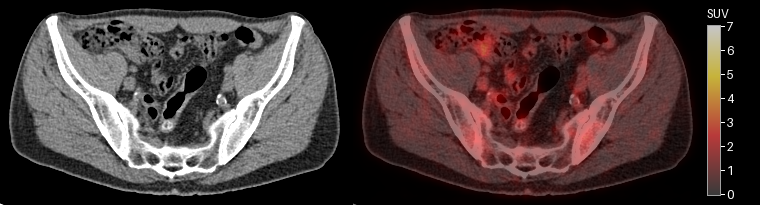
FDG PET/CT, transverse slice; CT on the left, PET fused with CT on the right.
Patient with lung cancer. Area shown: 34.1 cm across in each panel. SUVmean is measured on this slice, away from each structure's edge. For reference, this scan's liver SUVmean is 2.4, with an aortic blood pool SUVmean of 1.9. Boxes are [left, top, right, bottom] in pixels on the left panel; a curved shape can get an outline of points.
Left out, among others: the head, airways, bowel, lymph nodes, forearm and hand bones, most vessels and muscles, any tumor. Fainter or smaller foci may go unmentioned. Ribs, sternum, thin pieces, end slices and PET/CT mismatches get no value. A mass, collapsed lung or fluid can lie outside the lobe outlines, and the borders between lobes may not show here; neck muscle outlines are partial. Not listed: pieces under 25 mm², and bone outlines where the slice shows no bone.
The slice passes through the pelvis.
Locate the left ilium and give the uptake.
Outline 292,16 302,18 303,25 294,50 291,74 263,106 259,122 242,148 223,163 223,144 235,119 238,103 259,90 277,71 290,39; SUVmean about 1.4.
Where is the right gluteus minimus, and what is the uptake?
Outline 44,35 48,38 55,68 82,98 85,108 76,105 47,77 40,55; SUVmean about 0.8.
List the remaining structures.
Left iliac vein: [223, 75, 234, 91]
Left iliac artery: [224, 66, 229, 72]
Left gluteus maximus: outline 306,120 311,123 311,131 306,142 296,151 267,160 239,176 218,177 253,147 283,135; SUVmean about 0.7
Right ilium: outline 53,15 57,18 57,31 75,71 93,87 109,93 116,100 117,114 125,130 125,145 119,152 112,148 96,125 87,101 61,74 46,23; SUVmean about 1.2
Right iliopsoas: [64, 36, 125, 91]; SUVmean about 0.8
Right gluteus medius: outline 30,50 37,55 40,71 52,88 91,120 94,128 80,128 59,115 35,108 29,102 24,86 24,66; SUVmean about 0.7
Right iliac artery: [129, 66, 136, 72]
Right gluteus maximus: outline 36,113 54,118 73,132 88,136 116,153 131,170 132,176 117,176 53,148 36,131 33,120; SUVmean about 0.7
Left iliopsoas: [229, 29, 289, 94]; SUVmean about 0.8
Left gluteus medius: outline 315,47 322,55 325,69 322,94 316,105 300,119 276,131 258,135 274,110 307,79 310,53; SUVmean about 0.7
Sacrum: outline 120,104 139,124 137,137 157,149 164,146 173,149 208,146 212,140 209,127 232,110 234,119 226,127 222,141 222,162 212,171 189,171 172,177 148,166 130,166 124,154 127,135 118,111; SUVmean about 1.2
Left gluteus minimus: outline 303,32 308,33 313,48 302,82 282,102 269,108 270,100 294,71 295,50; SUVmean about 0.8
Right iliac vein: [124, 76, 136, 89]